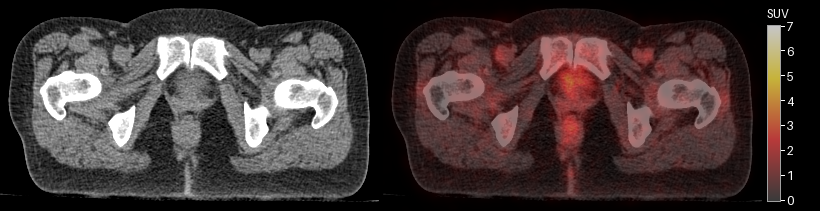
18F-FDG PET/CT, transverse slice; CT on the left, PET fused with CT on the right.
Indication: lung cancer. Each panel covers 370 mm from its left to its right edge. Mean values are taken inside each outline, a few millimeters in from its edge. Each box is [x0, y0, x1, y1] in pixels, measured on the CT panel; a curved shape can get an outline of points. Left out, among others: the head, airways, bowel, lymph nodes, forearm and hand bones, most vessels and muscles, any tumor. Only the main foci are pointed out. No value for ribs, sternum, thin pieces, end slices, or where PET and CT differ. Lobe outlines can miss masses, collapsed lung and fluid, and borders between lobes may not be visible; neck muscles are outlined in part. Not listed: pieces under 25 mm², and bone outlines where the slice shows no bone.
The slice passes through the pelvis.
The bladder is at [177, 71, 206, 86], SUV up to 3.5 here. Left femoral artery: [262, 49, 269, 57]. The left femoral vein is at [250, 49, 261, 59]. The left gluteus maximus is at [236, 120, 348, 173], mean SUV 0.5. The right gluteus maximus is at [36, 115, 146, 170], mean SUV 0.5. The left iliopsoas muscle is at [275, 48, 303, 74], mean SUV 0.8. Right iliopsoas muscle, [79, 48, 107, 68], mean SUV 0.8. Left pubis, [192, 38, 226, 79], mean SUV 1.4. Left ischium [244, 103, 268, 147]: mean SUV 0.9. The right pubis is at [156, 37, 189, 79], mean SUV 1.4. Right ischium [108, 106, 134, 145]: mean SUV 1.0. Left femur, [273, 79, 337, 128], mean SUV 0.6. The right femur is at [40, 71, 101, 119], mean SUV 0.6.